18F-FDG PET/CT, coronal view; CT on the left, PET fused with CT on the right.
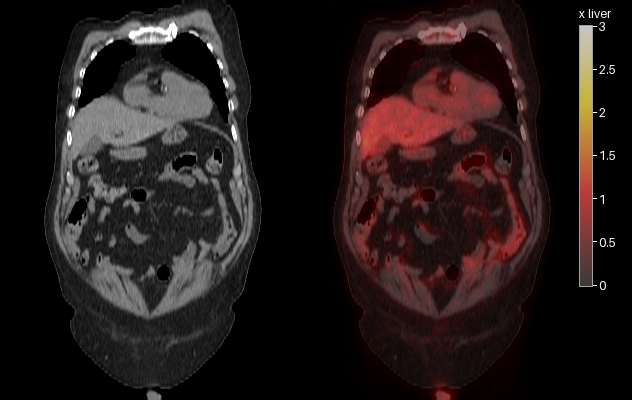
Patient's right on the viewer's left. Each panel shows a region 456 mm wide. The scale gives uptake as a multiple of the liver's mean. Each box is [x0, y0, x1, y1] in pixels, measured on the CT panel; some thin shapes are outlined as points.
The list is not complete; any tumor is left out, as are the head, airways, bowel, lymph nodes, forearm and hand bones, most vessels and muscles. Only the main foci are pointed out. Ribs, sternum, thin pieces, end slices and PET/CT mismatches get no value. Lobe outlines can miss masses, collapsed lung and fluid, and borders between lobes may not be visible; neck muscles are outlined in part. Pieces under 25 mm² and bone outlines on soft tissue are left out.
The plane lies in the front part of the trunk.
[{"structure": "gallbladder", "location": "[81, 137, 101, 155]", "uptake": "mean uptake 0.8 times the liver's"}, {"structure": "liver", "location": "[70, 97, 174, 158]", "uptake": "mean uptake on this slice 0.9 times the whole liver's mean"}, {"structure": "right lower lobe", "location": "[78, 94, 98, 105]"}, {"structure": "right middle lobe", "location": "[82, 78, 113, 96]"}, {"structure": "left upper lobe", "location": "outline 181,34 193,34 194,37 198,37 198,40 205,44 214,61 217,62 218,74 224,84 225,99 228,103 227,121 212,96 209,84 205,80 201,80 197,74 193,74 192,71 185,71 180,65 175,65 174,61 163,55 165,47 172,44 176,37 180,37", "uptake": "mean uptake 0.1 times the liver's"}, {"structure": "right upper lobe", "location": "[84, 41, 135, 80]", "uptake": "mean uptake 0.1 times the liver's"}, {"structure": "stomach", "location": "[162, 125, 187, 143] and [113, 147, 145, 158]", "uptake": "mean uptake 0.5 times the liver's"}, {"structure": "myocardium", "location": "[177, 84, 213, 118]", "uptake": "mean uptake 0.5 times the liver's"}, {"structure": "right atrium", "location": "[123, 75, 147, 105]", "uptake": "mean uptake 0.6 times the liver's"}, {"structure": "left ventricle", "location": "[187, 91, 208, 115]", "uptake": "mean uptake 0.6 times the liver's"}, {"structure": "right ventricle", "location": "[145, 72, 188, 118]", "uptake": "mean uptake 0.6 times the liver's"}, {"structure": "portal and splenic vein", "location": "[116, 131, 120, 133]"}, {"structure": "sternum", "location": "[133, 25, 168, 43]"}, {"structure": "right ribs", "location": "[108, 37, 112, 43] and [91, 53, 96, 58] and [80, 69, 84, 77] and [75, 87, 80, 96] and [69, 106, 73, 118] and [67, 131, 70, 146]"}, {"structure": "left ribs", "location": "[190, 31, 198, 36] and [207, 44, 211, 52] and [218, 59, 222, 68] and [223, 78, 227, 86] and [229, 100, 233, 111] and [232, 125, 236, 140]"}]